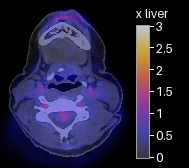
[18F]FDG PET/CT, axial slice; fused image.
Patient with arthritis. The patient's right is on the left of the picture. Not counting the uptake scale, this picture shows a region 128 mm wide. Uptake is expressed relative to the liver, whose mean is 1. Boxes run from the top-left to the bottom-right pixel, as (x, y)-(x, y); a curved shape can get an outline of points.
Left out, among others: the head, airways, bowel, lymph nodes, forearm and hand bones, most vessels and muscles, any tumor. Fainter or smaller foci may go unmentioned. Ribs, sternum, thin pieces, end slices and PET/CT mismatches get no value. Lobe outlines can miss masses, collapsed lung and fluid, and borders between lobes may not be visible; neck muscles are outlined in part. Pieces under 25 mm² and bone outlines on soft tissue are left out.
Level of the middle cervical spine.
[{"structure": "cervical vertebra", "location": "outline (41, 96) (47, 102) (57, 99) (73, 102) (81, 96) (75, 105) (79, 108) (86, 106) (84, 110) (89, 116) (74, 122) (61, 141) (61, 134) (50, 122) (36, 119) (39, 109) (34, 106) (48, 107) (39, 99)"}]